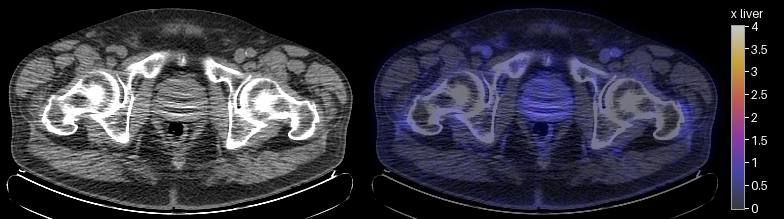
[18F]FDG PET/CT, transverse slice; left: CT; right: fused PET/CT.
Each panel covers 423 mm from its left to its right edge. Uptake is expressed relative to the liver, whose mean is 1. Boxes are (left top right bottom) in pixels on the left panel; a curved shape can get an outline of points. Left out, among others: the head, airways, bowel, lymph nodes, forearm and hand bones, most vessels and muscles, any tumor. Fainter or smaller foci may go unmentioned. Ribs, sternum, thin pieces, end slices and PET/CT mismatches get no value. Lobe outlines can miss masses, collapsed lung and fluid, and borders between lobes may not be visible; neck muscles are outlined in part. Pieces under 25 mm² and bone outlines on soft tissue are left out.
Pelvic level.
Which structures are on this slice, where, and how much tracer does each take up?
| Structure | Location | Uptake |
|---|---|---|
| left femoral artery | (245 48 255 56) | - |
| right femoral artery | (107 46 115 51) | - |
| left femoral vein | (234 49 245 62) | - |
| right femoral vein | (115 46 126 56) | - |
| left gluteus maximus | (199 142 321 184) | mean uptake 0.2 times the liver's |
| right gluteus maximus | (32 137 154 182) | mean uptake 0.2 times the liver's |
| left iliopsoas | (257 51 290 88) | mean uptake 0.3 times the liver's |
| right iliopsoas | (74 46 101 67) | mean uptake 0.2 times the liver's |
| left acetabulum, superior pubic ramus and ischium | outline 208,59 250,77 240,87 236,104 265,124 245,143 235,148 226,146 230,123 228,85 223,81 214,82 210,79 205,64 | mean uptake 0.2 times the liver's |
| right acetabulum, superior pubic ramus and ischium | outline 161,52 169,56 159,64 158,72 153,77 136,75 131,81 133,100 128,118 127,141 123,143 112,139 93,115 123,101 124,90 118,78 119,72 | mean uptake 0.3 times the liver's |
| left femur | (240 78 318 139) | mean uptake 0.1 times the liver's |
| right femur | (42 71 119 134) | mean uptake 0.2 times the liver's |